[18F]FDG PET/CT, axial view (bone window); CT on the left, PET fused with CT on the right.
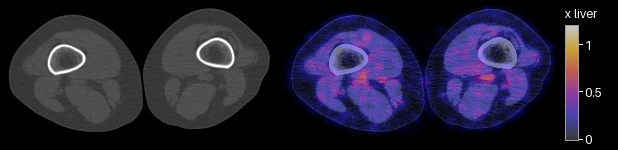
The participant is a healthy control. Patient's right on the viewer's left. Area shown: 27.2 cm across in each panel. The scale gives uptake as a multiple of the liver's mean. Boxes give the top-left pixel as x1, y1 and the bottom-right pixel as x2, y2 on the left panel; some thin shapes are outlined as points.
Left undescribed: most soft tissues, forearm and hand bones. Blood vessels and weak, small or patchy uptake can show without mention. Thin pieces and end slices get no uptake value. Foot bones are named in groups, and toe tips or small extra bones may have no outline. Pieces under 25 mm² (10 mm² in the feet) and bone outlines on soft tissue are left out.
Thigh level.
The left femur is at x1=196 y1=37 x2=234 y2=68, mean uptake 0.1 times the liver's. The right femur is at x1=47 y1=43 x2=85 y2=75, mean uptake 0.1 times the liver's.